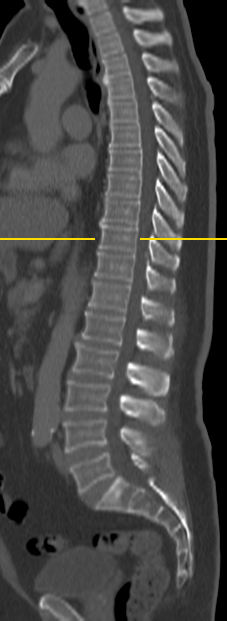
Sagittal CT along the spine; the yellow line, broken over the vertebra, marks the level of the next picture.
The line crosses the T10 vertebral body.
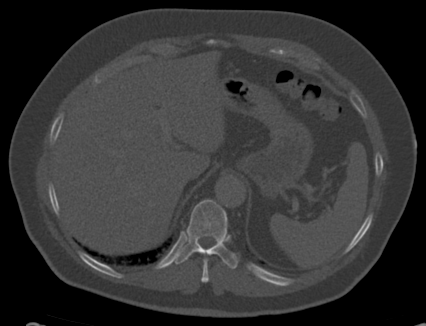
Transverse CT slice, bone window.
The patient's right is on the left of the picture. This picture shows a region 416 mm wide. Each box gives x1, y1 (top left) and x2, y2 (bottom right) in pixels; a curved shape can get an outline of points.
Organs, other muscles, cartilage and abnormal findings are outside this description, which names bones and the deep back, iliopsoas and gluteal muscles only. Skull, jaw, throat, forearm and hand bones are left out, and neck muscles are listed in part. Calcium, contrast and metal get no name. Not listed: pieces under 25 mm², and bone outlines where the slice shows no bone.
The part of T9 is at x1=202 y1=258 x2=207 y2=282. The T10 vertebra is at x1=176 y1=199 x2=236 y2=268. Left 7th rib: x1=350 y1=93 x2=366 y2=117. The left 8th rib is at x1=376 y1=153 x2=383 y2=175. Left 9th rib: x1=342 y1=215 x2=370 y2=254. Left 10th rib: outline 250,263 265,272 290,280 286,285 268,282 248,269 247,264 and x1=226 y1=235 x2=230 y2=242. The right 7th rib is at x1=50 y1=115 x2=62 y2=143. Right 8th rib: x1=50 y1=186 x2=58 y2=215. The right 9th rib is at outline 80,253 95,259 97,263 110,267 122,277 114,277 93,268 80,257. The right 10th rib is at outline 183,232 186,235 186,241 173,260 161,268 155,268 174,247. The left deep back muscles are at x1=210 y1=261 x2=263 y2=294. Right deep back muscles: x1=151 y1=258 x2=199 y2=288.